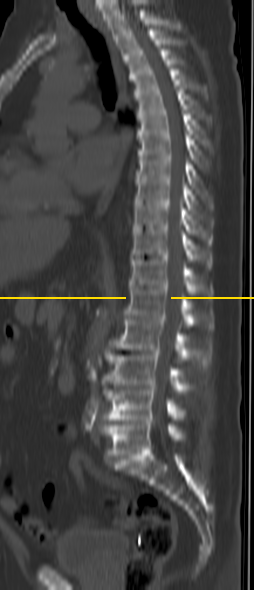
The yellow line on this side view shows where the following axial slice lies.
The line runs through the body of L1.
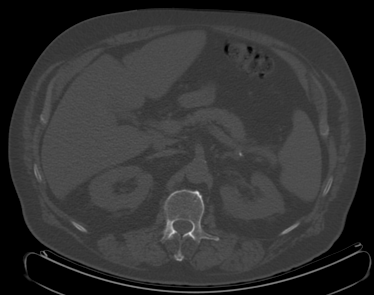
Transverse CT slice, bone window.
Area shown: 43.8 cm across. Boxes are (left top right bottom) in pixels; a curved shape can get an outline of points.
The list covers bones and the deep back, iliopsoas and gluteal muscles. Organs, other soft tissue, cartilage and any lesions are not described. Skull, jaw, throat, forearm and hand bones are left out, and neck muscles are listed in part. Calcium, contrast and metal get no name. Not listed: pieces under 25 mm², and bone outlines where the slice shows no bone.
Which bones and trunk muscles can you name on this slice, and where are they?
Labeled structures:
- Part of T12: (175 251 182 260)
- L1 vertebra: (149 190 218 242)
- Left 10th rib: (323 177 332 194)
- Left 11th rib: (281 223 299 234)
- Right 10th rib: (34 165 40 180)
- Right 11th rib: (71 222 85 231)
- Left deep back muscles: (187 239 257 269)
- Right deep back muscles: (102 236 173 263)
- Right psoas: (157 213 161 222)